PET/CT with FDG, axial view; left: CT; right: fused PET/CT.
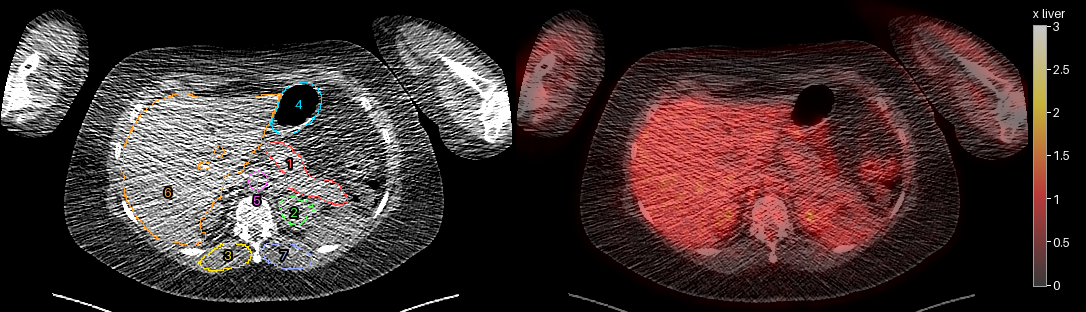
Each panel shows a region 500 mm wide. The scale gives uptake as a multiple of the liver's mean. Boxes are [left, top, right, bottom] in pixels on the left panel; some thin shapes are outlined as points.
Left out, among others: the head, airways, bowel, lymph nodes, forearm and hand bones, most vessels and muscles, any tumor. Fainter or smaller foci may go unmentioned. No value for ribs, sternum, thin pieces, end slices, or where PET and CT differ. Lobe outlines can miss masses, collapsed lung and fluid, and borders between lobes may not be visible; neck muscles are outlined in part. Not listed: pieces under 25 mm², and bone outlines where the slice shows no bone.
Abdominal level.
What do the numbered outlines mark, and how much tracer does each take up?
1: pancreas, about 0.7 x liver
2: left kidney, about 1.2 x liver
3: right paraspinal muscles, about 0.2 x liver
4: stomach with its contents, about 0.2 x liver
5: aorta, about 0.9 x liver
6: liver, here 1.0 times the whole liver's mean
7: left paraspinal muscles, about 0.2 x liver
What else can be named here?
Left adrenal: [276, 186, 281, 195]
Right adrenal: [221, 188, 229, 201]
Right kidney: [206, 205, 218, 221]
Spleen: [304, 203, 366, 244]; about 0.8 x liver
IVC: [221, 167, 240, 185]; about 0.9 x liver
Left humerus: [480, 89, 508, 141]; about 0.3 x liver
Right humerus: [12, 98, 31, 110] and [17, 113, 23, 121]
Vertebrae (parts of two levels): [237, 197, 271, 237] and [252, 243, 260, 262]; about 0.9 x liver
Right ribs: [131, 104, 140, 116] and [115, 143, 120, 156] and [123, 201, 134, 220] and [234, 227, 238, 234] and [180, 249, 200, 254]
Left ribs: [360, 98, 370, 108] and [383, 129, 388, 142] and [377, 192, 388, 213] and [320, 244, 336, 251]